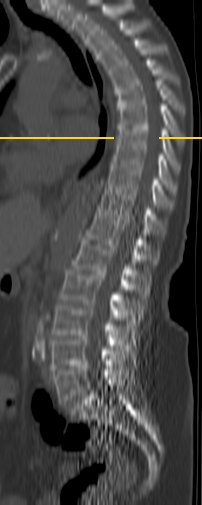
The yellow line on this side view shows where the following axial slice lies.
Level: T8.
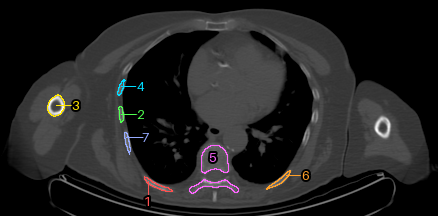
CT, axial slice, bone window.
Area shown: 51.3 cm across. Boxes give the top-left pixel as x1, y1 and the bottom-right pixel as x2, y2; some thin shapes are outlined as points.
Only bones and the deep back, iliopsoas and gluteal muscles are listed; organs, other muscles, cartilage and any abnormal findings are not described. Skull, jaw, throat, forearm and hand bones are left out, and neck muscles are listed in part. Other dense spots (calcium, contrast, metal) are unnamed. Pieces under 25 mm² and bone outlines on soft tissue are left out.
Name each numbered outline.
1: right 8th rib
2: right 6th rib
3: right humerus
4: right 5th rib
5: T8 vertebra
6: left 8th rib
7: right 7th rib
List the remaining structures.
Part of T7: x1=213 y1=191 x2=216 y2=200
Left 3rd rib: x1=267 y1=35 x2=286 y2=49
Left 4th rib: x1=301 y1=64 x2=309 y2=77
Left 5th rib: x1=312 y1=89 x2=318 y2=99
Left 6th rib: x1=312 y1=110 x2=317 y2=123
Left 7th rib: x1=302 y1=128 x2=309 y2=146
Right 3rd rib: x1=144 y1=30 x2=169 y2=52
Right 4th rib: x1=123 y1=60 x2=133 y2=74
Sternum: x1=203 y1=21 x2=228 y2=30
Left humerus: x1=374 y1=115 x2=390 y2=138
Left deep back muscles: x1=219 y1=189 x2=244 y2=199
Right deep back muscles: x1=185 y1=189 x2=209 y2=200